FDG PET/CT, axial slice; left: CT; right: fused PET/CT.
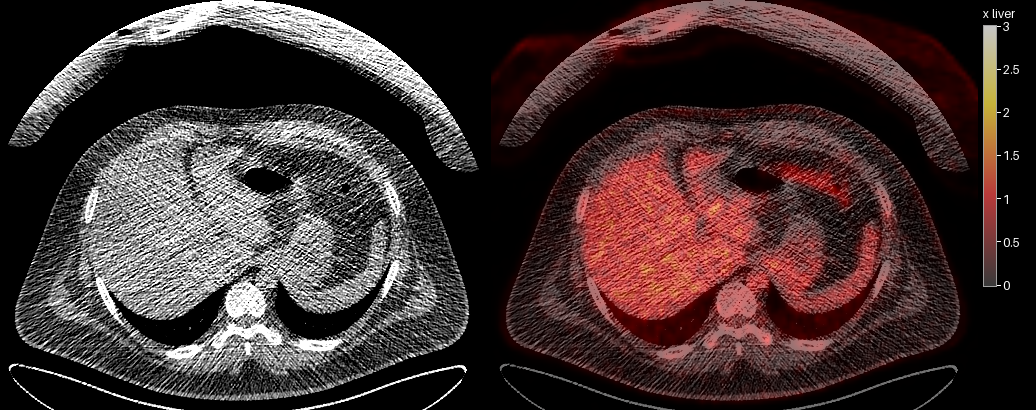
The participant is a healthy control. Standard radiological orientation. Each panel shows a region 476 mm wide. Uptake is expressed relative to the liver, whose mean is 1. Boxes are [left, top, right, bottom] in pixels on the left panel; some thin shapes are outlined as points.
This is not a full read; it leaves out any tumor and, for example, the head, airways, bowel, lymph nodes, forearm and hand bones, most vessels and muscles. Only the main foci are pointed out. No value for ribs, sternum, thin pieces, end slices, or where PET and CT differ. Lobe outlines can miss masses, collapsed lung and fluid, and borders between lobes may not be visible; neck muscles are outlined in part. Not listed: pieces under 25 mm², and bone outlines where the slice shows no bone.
Level of the lung bases and upper abdomen.
On this slice:
- Liver: [92, 145, 274, 315]; mean uptake on this slice 1.0 times the whole liver's mean
- Left lower lobe: outline 387,267 385,279 368,309 336,335 304,338 292,332 278,315 275,307 278,280 291,298 306,310 332,311 345,308 365,296; mean uptake 0.4 times the liver's
- Right lower lobe: outline 224,285 222,298 207,330 194,341 179,345 163,344 143,335 126,319 111,295 111,291 134,313 165,319 180,316; mean uptake 0.5 times the liver's
- Spleen: outline 380,224 385,236 380,272 359,298 326,309 310,307 300,301 297,296 300,291 328,290 368,267 373,231; mean uptake 0.8 times the liver's
- Stomach: [243, 162, 334, 292]; mean uptake 0.5 times the liver's
- Aorta: [257, 270, 276, 290]; mean uptake 0.9 times the liver's
- Inferior vena cava: [218, 263, 230, 273]
- Left deep back muscles: [253, 337, 301, 367]; mean uptake 0.2 times the liver's
- Right deep back muscles: [196, 337, 242, 368]; mean uptake 0.2 times the liver's
- Vertebrae (parts of two levels): [225, 283, 265, 316] and [213, 324, 279, 348] and [246, 343, 249, 353]; mean uptake 0.7 times the liver's
- Right ribs: [85, 191, 96, 219] and [97, 278, 121, 322] and [166, 344, 202, 357]
- Left ribs: [385, 183, 399, 211] and [383, 260, 398, 294] and [300, 340, 341, 350]